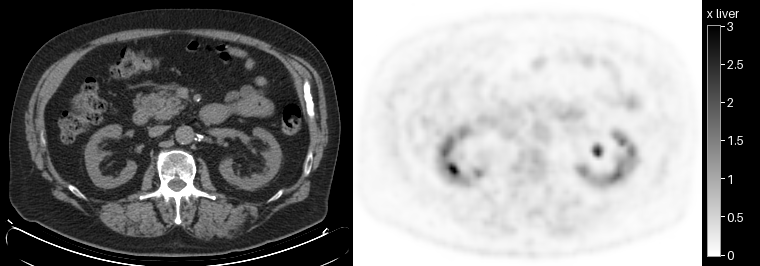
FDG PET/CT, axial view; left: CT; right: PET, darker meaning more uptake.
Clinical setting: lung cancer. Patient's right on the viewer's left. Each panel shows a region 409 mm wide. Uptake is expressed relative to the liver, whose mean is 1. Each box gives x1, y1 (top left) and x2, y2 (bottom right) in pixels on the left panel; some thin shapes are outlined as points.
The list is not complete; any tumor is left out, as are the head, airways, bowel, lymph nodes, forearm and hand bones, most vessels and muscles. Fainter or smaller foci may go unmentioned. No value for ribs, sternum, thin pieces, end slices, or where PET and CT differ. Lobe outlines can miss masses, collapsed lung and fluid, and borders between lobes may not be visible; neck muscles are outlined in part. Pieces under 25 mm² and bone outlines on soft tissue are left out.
The slice passes through the abdomen.
Left kidney, outline 256,127 266,130 277,141 281,150 280,166 266,183 257,188 245,189 224,179 219,165 224,158 230,158 232,171 240,177 250,177 267,169 267,161 261,153 269,145 252,133, about 1.1 x liver. Right kidney x1=85 y1=125 x2=136 y2=188: about 1.2 x liver. Pancreas, x1=141 y1=86 x2=180 y2=119, about 0.4 x liver. Aorta, x1=176 y1=125 x2=194 y2=143, about 0.6 x liver. IVC: x1=149 y1=125 x2=166 y2=137. The left paraspinal muscles are at x1=182 y1=199 x2=244 y2=236, about 0.4 x liver. Right paraspinal muscles, x1=103 y1=201 x2=172 y2=235, about 0.3 x liver. The left psoas muscle is at x1=201 y1=166 x2=210 y2=187. Right psoas muscle: x1=143 y1=170 x2=151 y2=188. The vertebra is at outline 171,151 181,151 191,156 195,168 191,184 196,190 214,197 182,195 179,198 178,223 177,204 173,196 162,194 140,198 157,191 161,186 159,157, about 0.6 x liver. The right rib is at x1=69 y1=185 x2=83 y2=198. The left ribs are at x1=305 y1=153 x2=311 y2=173 and x1=269 y1=190 x2=282 y2=201.
Increased uptake in or close to the left kidney lies at x1=241 y1=148 x2=246 y2=154; up to 2.6 x liver. On PET there is increased uptake at x1=96 y1=164 x2=104 y2=174, in or next to the right kidney (peak above the display maximum of 3 x liver).